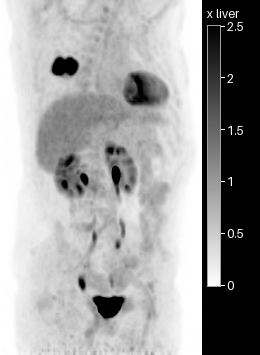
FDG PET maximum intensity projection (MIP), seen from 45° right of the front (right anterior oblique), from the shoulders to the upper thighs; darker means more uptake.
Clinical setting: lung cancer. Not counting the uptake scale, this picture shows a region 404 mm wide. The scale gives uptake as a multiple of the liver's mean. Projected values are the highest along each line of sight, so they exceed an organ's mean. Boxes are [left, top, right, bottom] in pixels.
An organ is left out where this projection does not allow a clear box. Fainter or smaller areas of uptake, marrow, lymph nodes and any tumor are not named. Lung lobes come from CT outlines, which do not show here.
Heart [93, 67, 169, 115]: peak over 2.5 x liver, where the scale ends. Liver [33, 89, 152, 183]: projected value about 1.1 x the liver's mean. The left kidney is at [99, 137, 140, 198], peak over 2.5 x liver, where the scale ends. The right kidney is at [51, 147, 97, 200], peak over 2.5 x liver, where the scale ends. Urinary bladder, [91, 294, 125, 318], peak over 2.5 x liver, where the scale ends.
An area of increased uptake lies in the right lung field, in or next to the right lower lobe, covering [50, 57, 78, 77]; peak over 2.5 x liver, where the scale ends.
Further areas of uptake project over the abdomen or pelvis at [77, 277, 85, 290]; peak over 2.5 x liver, where the scale ends.